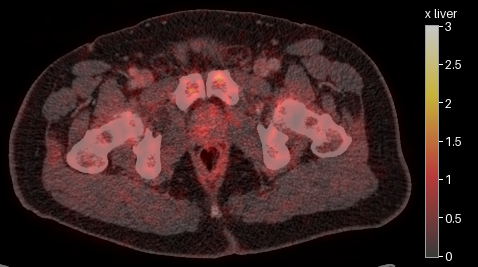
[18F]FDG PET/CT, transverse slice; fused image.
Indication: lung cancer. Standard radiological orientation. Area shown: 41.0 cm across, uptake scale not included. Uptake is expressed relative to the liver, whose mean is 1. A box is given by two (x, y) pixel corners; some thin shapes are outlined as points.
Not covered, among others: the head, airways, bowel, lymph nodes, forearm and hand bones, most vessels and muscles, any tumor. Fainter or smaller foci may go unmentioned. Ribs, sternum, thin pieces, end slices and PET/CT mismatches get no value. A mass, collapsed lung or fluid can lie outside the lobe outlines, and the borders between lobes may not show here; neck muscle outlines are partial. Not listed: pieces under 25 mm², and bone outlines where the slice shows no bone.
Pelvic level.
Left femoral artery at (268, 58)-(279, 69). Right femoral artery: (130, 67)-(136, 75). Left femoral vein at (253, 58)-(269, 75). The right femoral vein is at (136, 70)-(152, 85), mean uptake 0.6 times the liver's. Left gluteus maximus, (234, 155)-(370, 222), mean uptake 0.2 times the liver's. Right gluteus maximus (50, 169)-(196, 232): mean uptake 0.3 times the liver's. Left iliopsoas (285, 66)-(316, 103): mean uptake 0.3 times the liver's. Right iliopsoas, (96, 81)-(124, 114), mean uptake 0.3 times the liver's. Left ischium, (257, 124)-(289, 169), mean uptake 0.6 times the liver's. The left pubic bone is at (207, 70)-(238, 105), mean uptake 0.9 times the liver's. Right ischium, (134, 135)-(161, 179), mean uptake 0.6 times the liver's. Right pubic bone (174, 73)-(204, 109): mean uptake 0.8 times the liver's. Coccyx or lowest sacrum: (211, 207)-(218, 214). Left femur (272, 99)-(350, 157): mean uptake 0.5 times the liver's. Right femur, (67, 110)-(143, 173), mean uptake 0.5 times the liver's.